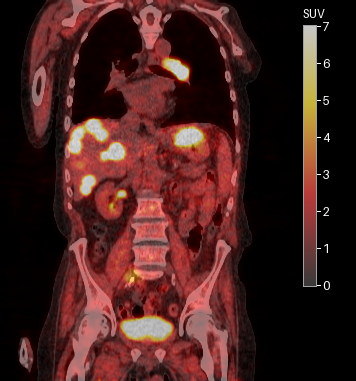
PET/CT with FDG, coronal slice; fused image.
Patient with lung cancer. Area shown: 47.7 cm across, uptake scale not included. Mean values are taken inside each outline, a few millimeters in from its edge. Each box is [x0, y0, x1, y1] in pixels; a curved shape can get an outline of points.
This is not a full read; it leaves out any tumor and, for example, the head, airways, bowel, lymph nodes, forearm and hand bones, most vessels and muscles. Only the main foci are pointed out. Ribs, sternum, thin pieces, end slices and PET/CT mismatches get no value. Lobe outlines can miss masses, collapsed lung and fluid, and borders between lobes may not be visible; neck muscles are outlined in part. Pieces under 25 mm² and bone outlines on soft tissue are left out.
The plane lies in the middle of the trunk.
The bladder is at [119, 317, 173, 341], peak above the display maximum of SUV 7. Right kidney [94, 182, 121, 219]: mean SUV 2.3. The liver is at [69, 118, 128, 200] and [134, 135, 143, 155] and [168, 126, 180, 132], mean SUV 2.0 outside the foci. Lower lobe of the left lung, [161, 62, 234, 140], mean SUV 0.3. The lower lobe of the right lung is at [86, 96, 126, 117]. Middle lobe of the right lung, [72, 84, 120, 121], mean SUV 0.3. Upper lobe of the left lung [163, 11, 222, 68] and [176, 83, 187, 87]: mean SUV 0.3. Upper lobe of the right lung, [74, 9, 140, 95], mean SUV 0.3. The pancreas is at [182, 165, 205, 175], mean SUV 1.9. The spleen is at [216, 133, 232, 194], mean SUV 2.3. The stomach with its contents is at [159, 124, 208, 160], mean SUV 6.3; in or next to it: peak above the display maximum of SUV 7. Left atrium [127, 81, 162, 112]: mean SUV 1.4. Aorta [144, 150, 161, 187] and [155, 39, 170, 57]: mean SUV 1.7. Left iliac vein at [165, 263, 173, 275] and [176, 282, 182, 296]. The right iliac vein is at [121, 272, 129, 284]. The IVC is at [120, 111, 140, 187], mean SUV 1.6. Portal or splenic vein: [172, 161, 178, 168]. The pulmonary artery is at [176, 66, 189, 80] and [113, 73, 126, 85], mean SUV 1.3 outside the focus. The left paraspinal muscles are at [154, 0, 167, 8]. Right paraspinal muscles: [129, 0, 144, 10]. Left gluteus medius [219, 255, 232, 322]: mean SUV 1.6. Right gluteus medius [60, 259, 77, 324]: mean SUV 1.8. Left gluteus minimus [210, 282, 223, 324]: mean SUV 1.2. Right gluteus minimus [71, 272, 85, 320]: mean SUV 1.3. The left iliopsoas muscle is at outline 169,223 173,225 173,230 185,250 190,276 203,272 213,265 206,279 189,294 183,288 171,262 168,235, mean SUV 2.1. Right iliopsoas muscle outline 127,221 129,221 131,229 128,260 119,277 115,280 112,292 105,294 101,287 98,286 98,283 91,277 87,261 94,272 104,274 107,269 110,248 124,232: mean SUV 2.3. The left iliac bone and acetabulum are at outline 218,240 223,240 229,246 229,250 224,255 217,270 217,275 210,287 207,300 210,312 208,316 197,314 183,322 182,335 179,335 180,315 186,305 186,298 210,275 216,262 216,242, mean SUV 1.9. Left pubis at [155, 349, 164, 361]. Right iliac bone and acetabulum outline 79,238 85,238 86,240 83,255 86,269 93,281 109,298 109,303 114,313 114,335 110,333 112,327 107,320 105,322 100,316 86,316 84,311 87,303 86,289 75,251 69,249 69,246: mean SUV 1.8. The right pubis is at [130, 349, 139, 361]. Sacrum, [136, 270, 162, 279], mean SUV 2.5. The left femur is at [186, 313, 226, 380], mean SUV 1.3. Right femur [66, 313, 107, 380]: mean SUV 1.3. Right humerus, [32, 66, 44, 106], mean SUV 0.8. Left scapula, outline 196,6 197,8 210,9 211,11 216,11 217,9 219,8 226,8 227,9 226,12 224,12 223,13 221,17 221,20 223,23 225,23 227,24 228,26 227,29 229,30 232,36 232,42 234,43 236,47 239,47 240,49 240,53 233,53 233,51 232,50 232,41 230,40 231,38 231,36 229,32 227,31 227,28 226,27 224,27 223,24 221,23 220,21 218,20 218,19 216,18 215,16 213,16 213,15 212,14 210,14 209,12 206,12 205,10 204,12 203,12 202,10 198,10 198,9 196,8, mean SUV 1.3. The right scapula is at outline 71,0 82,0 87,4 99,2 100,0 112,1 104,1 103,3 82,8 77,13 72,27 69,27 68,25 63,25 62,21 73,14, mean SUV 1.3. The vertebrae (parts of 7 levels) are at [146, 0, 152, 3] and [129, 4, 131, 7] and [140, 6, 159, 14] and [140, 13, 160, 31] and [143, 34, 157, 48] and [133, 199, 163, 217] and [131, 221, 167, 241] and [132, 246, 167, 266], mean SUV 2.3. The right ribs are at [98, 4, 121, 16] and [133, 17, 139, 23] and [80, 34, 87, 42] and [73, 54, 78, 65] and [69, 79, 73, 87] and [68, 96, 71, 106] and [65, 116, 68, 130] and [65, 145, 68, 157] and [66, 169, 68, 181] and [66, 188, 71, 196] and [68, 203, 70, 207]. The left ribs are at [181, 6, 193, 10] and [163, 15, 169, 20] and [209, 26, 217, 37] and [219, 47, 225, 57] and [225, 71, 229, 82] and [230, 90, 234, 100] and [233, 111, 236, 123] and [235, 139, 239, 151] and [232, 171, 235, 183] and [228, 197, 232, 207].
On PET there is increased uptake at [109, 203, 113, 209] and [116, 190, 125, 198], in or next to the right kidney (brightest of these: peak above the display maximum of SUV 7).
An area of increased uptake lies in the liver, covering [68, 118, 107, 153]; peak above the display maximum of SUV 7. There is a focus of increased uptake in the liver (peak above the display maximum of SUV 7), at [100, 143, 125, 160]. Focal uptake at the edge of the pulmonary artery, at [162, 58, 189, 80]: peak above the display maximum of SUV 7. Focal uptake over the liver, at [79, 175, 95, 194]: peak above the display maximum of SUV 7.
There is increased uptake at [127, 272, 136, 281] (SUV up to 4.3 here).